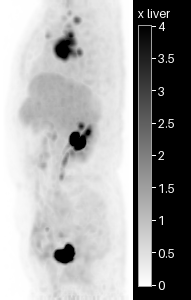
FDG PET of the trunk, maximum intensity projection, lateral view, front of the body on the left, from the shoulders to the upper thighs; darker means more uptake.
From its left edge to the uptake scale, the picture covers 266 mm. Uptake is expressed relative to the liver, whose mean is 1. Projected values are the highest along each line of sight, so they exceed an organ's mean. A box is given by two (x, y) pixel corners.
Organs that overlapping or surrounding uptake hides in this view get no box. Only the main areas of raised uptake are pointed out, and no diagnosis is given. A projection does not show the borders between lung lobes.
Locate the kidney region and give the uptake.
At (64, 117)-(99, 165); peak above the display maximum of 4 x liver.
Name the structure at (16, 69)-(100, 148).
Liver, around 1.1 on the scale as projected.
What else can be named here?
Bladder: (50, 242)-(76, 265); peak above the display maximum of 4 x liver
Increased uptake at the level of the chest covers (51, 24)-(77, 63) (peak above the display maximum of 4 x liver). There is a focus of increased uptake at the level of the chest (up to 2.8 x liver), at (76, 47)-(83, 57). Focal uptake at the level of the lower neck or upper chest, at (72, 17)-(80, 25): up to 2.5 x liver.